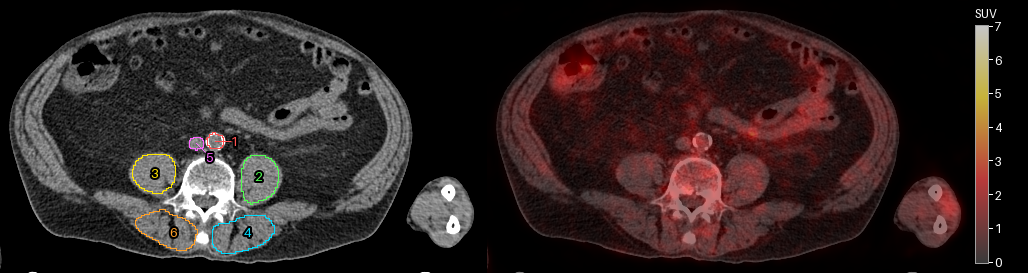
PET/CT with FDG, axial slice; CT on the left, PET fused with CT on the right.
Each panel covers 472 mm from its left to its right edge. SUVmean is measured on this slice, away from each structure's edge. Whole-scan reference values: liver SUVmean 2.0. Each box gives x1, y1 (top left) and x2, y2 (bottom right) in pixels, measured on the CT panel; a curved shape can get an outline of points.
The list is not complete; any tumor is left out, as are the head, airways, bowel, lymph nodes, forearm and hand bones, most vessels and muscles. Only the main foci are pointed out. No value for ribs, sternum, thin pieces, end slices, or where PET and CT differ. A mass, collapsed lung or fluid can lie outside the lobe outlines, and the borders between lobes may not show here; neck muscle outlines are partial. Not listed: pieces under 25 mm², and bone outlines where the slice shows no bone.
The slice passes through the abdomen.
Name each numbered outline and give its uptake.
1: aorta, SUVmean 1.8, similar to the liver
2: left psoas, SUVmean 1.2
3: right psoas, SUVmean 0.8
4: left deep back muscles, SUVmean 0.9
5: inferior vena cava
6: right deep back muscles, SUVmean 0.7
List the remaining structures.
Vertebrae (parts of two levels): x1=164 y1=158 x2=245 y2=220 and x1=187 y1=211 x2=194 y2=216 and x1=215 y1=214 x2=222 y2=219 and x1=196 y1=232 x2=208 y2=242; SUVmean 1.7